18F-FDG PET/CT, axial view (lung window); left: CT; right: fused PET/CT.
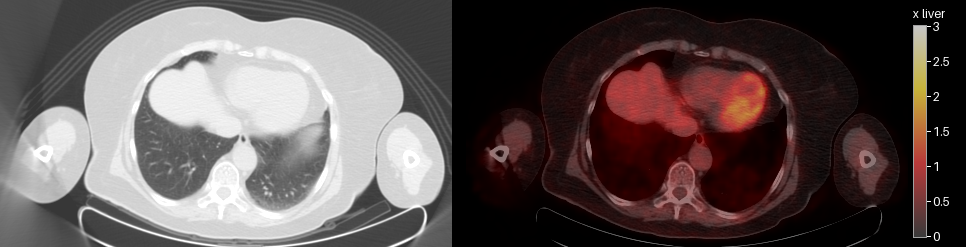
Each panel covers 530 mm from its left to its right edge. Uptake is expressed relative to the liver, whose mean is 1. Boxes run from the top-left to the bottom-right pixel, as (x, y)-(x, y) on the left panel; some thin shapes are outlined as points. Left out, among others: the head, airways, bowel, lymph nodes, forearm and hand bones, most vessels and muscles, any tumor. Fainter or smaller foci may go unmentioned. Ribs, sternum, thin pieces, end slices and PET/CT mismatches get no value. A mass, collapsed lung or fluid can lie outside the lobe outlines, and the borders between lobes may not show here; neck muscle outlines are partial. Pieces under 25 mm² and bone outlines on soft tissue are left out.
Level of the lung bases and upper abdomen.
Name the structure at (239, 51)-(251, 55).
Sternum.
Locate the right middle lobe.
Outline (197, 51) (210, 51) (217, 54) (211, 63) (189, 60) (181, 69) (168, 68) (159, 73) (166, 66) (177, 63) (183, 56).
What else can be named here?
Left ventricle: (271, 79)-(303, 118); mean uptake 1.2 times the liver's
Left ribs: (322, 90)-(331, 103) and (331, 122)-(337, 140) and (315, 165)-(328, 192) and (255, 207)-(288, 218)
Left humerus: (403, 150)-(418, 167)
Right ribs: (145, 69)-(156, 81) and (132, 100)-(138, 114) and (130, 140)-(135, 159) and (146, 188)-(177, 205)
Right lower lobe: (134, 78)-(237, 200); mean uptake 0.4 times the liver's
Right ventricle: (229, 67)-(288, 108); mean uptake 0.6 times the liver's
Right humerus: (34, 145)-(52, 160)
Left upper lobe: (320, 109)-(329, 124)
Inferior vena cava: (212, 115)-(241, 136); mean uptake 0.8 times the liver's
Vertebrae (parts of two levels): (198, 162)-(247, 211) and (218, 204)-(224, 217); mean uptake 0.5 times the liver's
Left lower lobe: (246, 121)-(329, 210); mean uptake 0.3 times the liver's
Myocardium: (252, 73)-(309, 132); mean uptake 0.8 times the liver's
Left deep back muscles: (224, 207)-(261, 224); mean uptake 0.4 times the liver's
Right deep back muscles: (181, 206)-(216, 219); mean uptake 0.4 times the liver's
Liver: (150, 64)-(223, 122); mean uptake on this slice 0.8 times the whole liver's mean
Aorta: (233, 146)-(256, 170); mean uptake 0.6 times the liver's